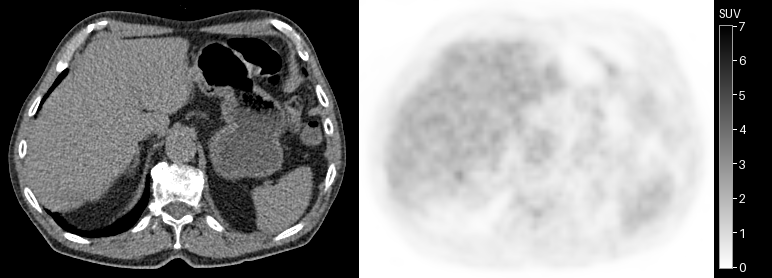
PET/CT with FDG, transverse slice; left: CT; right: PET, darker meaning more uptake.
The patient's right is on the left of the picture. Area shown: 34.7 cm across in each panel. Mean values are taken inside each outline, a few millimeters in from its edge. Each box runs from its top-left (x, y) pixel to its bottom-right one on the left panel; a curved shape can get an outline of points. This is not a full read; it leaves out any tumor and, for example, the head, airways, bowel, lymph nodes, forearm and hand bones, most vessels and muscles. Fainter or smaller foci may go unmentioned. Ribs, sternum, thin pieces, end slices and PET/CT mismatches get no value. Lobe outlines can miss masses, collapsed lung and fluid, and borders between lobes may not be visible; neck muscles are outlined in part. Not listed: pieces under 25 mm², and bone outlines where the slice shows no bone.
Level of the lung bases and upper abdomen.
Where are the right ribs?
At (29, 96) to (40, 115) and (19, 141) to (25, 156) and (24, 187) to (40, 210) and (132, 216) to (149, 231) and (64, 233) to (86, 243).
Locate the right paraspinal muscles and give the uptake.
At (103, 227) to (171, 253); mean SUV 0.5.
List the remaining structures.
Left ribs: (317, 85) to (326, 106) and (324, 117) to (332, 133) and (326, 164) to (334, 187) and (206, 216) to (223, 230) and (277, 224) to (303, 238)
Right adrenal: (127, 147) to (140, 175)
Liver: (26, 37) to (192, 210); mean SUV 1.8
Left paraspinal muscles: (183, 224) to (252, 255); mean SUV 0.6
Spleen: (252, 167) to (312, 232); mean SUV 1.3
IVC: (140, 130) to (151, 138)
Stomach with its contents: (190, 42) to (286, 178); mean SUV 0.7
Lower lobe of the right lung: outline (147, 185) (145, 207) (134, 223) (120, 232) (87, 237) (66, 229) (53, 218) (57, 213) (64, 225) (84, 233) (103, 230) (125, 218) (138, 206) and (49, 71) to (65, 92)
Vertebra: (153, 167) to (201, 212) and outline (164, 214) (177, 221) (185, 216) (191, 217) (191, 220) (180, 228) (179, 247) (174, 246) (176, 243) (175, 229) (165, 222); mean SUV 1.1
Aorta: (164, 131) to (195, 161); mean SUV 1.7